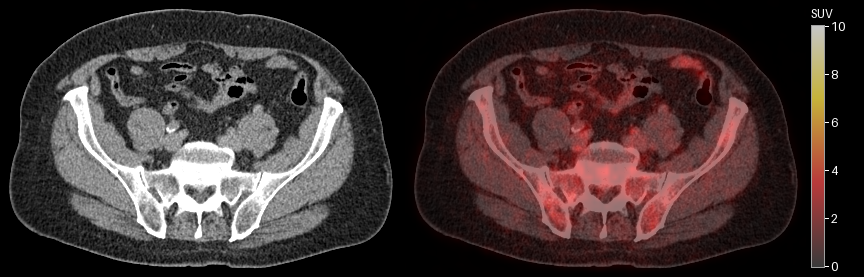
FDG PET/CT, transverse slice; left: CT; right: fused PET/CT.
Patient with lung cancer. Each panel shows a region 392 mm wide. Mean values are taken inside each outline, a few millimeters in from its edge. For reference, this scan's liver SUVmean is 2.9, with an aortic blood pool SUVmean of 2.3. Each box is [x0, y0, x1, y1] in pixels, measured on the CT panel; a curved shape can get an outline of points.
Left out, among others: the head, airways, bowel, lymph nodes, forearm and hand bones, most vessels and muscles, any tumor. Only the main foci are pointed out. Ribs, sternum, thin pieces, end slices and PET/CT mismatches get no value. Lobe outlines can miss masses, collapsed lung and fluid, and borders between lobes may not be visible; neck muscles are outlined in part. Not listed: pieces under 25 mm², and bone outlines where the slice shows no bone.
Pelvis.
On this slice:
- Left iliac artery: [254, 105, 262, 112]
- Right iliac artery: [166, 120, 179, 133]
- Left iliac vein: [218, 134, 242, 152]; SUVmean about 2.2, below the liver
- Right iliac vein: [163, 134, 180, 152]; SUVmean about 2.2, below the liver
- Left deep back muscles: [204, 214, 228, 239]; SUVmean about 1.4
- Right deep back muscles: [169, 214, 194, 238]; SUVmean about 1.1
- Left gluteus maximus: [257, 206, 326, 241]; SUVmean about 0.8
- Right gluteus maximus: [69, 194, 140, 238]; SUVmean about 0.9
- Left gluteus medius: outline 341,125 350,129 351,161 340,184 291,212 269,215 267,209 278,194 326,158; SUVmean about 1.2
- Right gluteus medius: outline 55,128 63,129 83,155 128,194 129,207 110,204 73,185 58,172 50,147 50,134; SUVmean about 1.1
- Right gluteus minimus: [66, 109, 79, 144]
- Left iliacus: outline 315,103 322,106 322,119 308,150 285,167 267,168 264,162 297,132; SUVmean about 1.1
- Left psoas: [238, 113, 276, 153]; SUVmean about 1.4
- Right iliopsoas: [90, 103, 163, 164]; SUVmean about 1.1
- Left ilium: outline 324,97 336,100 342,106 342,112 334,120 322,152 277,189 266,203 257,227 243,238 230,241 235,211 254,193 263,173 288,171 306,155 323,121; SUVmean about 2.4
- Right ilium: outline 78,86 86,86 92,130 103,150 121,165 140,166 140,181 162,205 163,238 147,232 138,222 134,200 121,180 81,141 77,114 69,100 64,98 70,89; SUVmean about 2.2
- Sacrum: [140, 157, 259, 224]; SUVmean about 2.5
- Vertebra: [186, 142, 216, 148] and [224, 149, 231, 153]